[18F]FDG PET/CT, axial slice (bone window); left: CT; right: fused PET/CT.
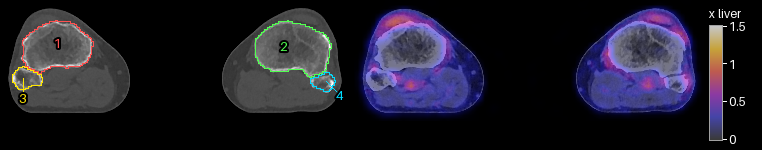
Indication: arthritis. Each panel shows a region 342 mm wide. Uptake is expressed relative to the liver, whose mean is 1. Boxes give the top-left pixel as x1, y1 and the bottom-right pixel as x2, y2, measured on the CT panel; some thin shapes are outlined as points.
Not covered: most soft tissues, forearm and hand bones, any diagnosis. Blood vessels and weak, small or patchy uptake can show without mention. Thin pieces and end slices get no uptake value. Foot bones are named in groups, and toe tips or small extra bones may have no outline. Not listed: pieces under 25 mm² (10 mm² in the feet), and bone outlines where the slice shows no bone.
Knee region.
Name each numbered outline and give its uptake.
1: right tibia, about 0.1 x liver
2: left tibia, about 0.1 x liver
3: right fibula, about 0.2 x liver
4: left fibula, about 0.2 x liver